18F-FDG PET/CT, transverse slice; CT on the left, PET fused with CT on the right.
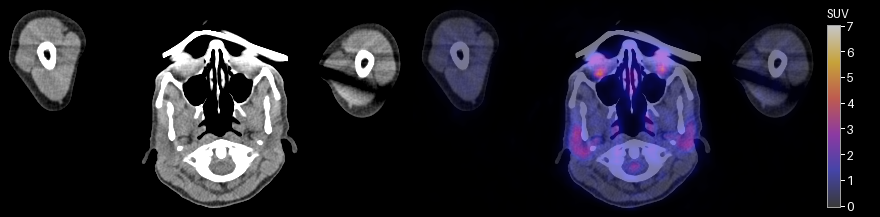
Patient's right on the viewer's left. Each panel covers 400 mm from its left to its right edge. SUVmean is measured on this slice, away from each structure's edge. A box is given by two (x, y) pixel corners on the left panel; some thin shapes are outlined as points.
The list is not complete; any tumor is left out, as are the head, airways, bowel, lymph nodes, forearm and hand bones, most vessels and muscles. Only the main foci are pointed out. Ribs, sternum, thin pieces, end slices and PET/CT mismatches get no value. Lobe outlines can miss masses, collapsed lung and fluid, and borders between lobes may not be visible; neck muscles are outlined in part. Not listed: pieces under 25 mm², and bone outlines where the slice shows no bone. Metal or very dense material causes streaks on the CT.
Level of the upper cervical spine.
| Structure | Location | Uptake |
|---|---|---|
| left humerus | (355, 49)-(373, 76) | SUVmean 0.4 |
| right humerus | (37, 40)-(55, 68) | SUVmean 0.4 |
| cervical vertebrae (parts of two levels) | (184, 140)-(257, 182) and (217, 146)-(225, 157) | SUVmean 1.5 |
There is a focus of increased uptake at the level of the upper neck, over 4 cm in front of the spine, right of the midline (peak SUV 4.3 in this picture), at (181, 67)-(192, 77). Focal uptake at the level of the upper neck, over 4 cm in front of the spine, at (245, 63)-(252, 73): peak SUV 3.5 in this picture. A focus of increased uptake lies at the level of the upper neck, far right of the midline, at (160, 128)-(174, 155); peak SUV 3.1 in this picture. A focus of increased uptake lies at the level of the upper neck, far left of the midline, at (270, 140)-(278, 147); peak SUV 2.9 in this picture.